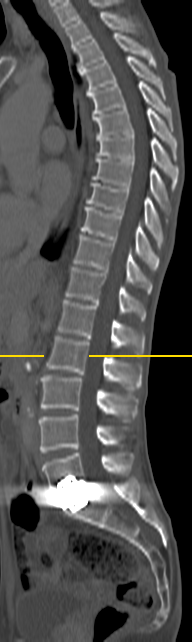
The yellow line on this side view shows where the following axial slice lies.
Level: L2.
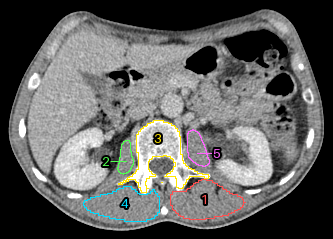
CT, axial slice, soft-tissue window.
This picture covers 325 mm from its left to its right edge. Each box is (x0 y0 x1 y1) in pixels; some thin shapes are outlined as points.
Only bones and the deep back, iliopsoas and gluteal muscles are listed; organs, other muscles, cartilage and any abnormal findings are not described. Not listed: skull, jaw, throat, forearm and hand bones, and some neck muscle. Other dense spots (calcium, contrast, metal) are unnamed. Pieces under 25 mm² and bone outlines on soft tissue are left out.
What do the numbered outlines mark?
1: left paraspinal muscles
2: right psoas muscle
3: L2
4: right paraspinal muscles
5: left psoas muscle
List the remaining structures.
Part of L1: (161 208 166 213)
Left rib 9: (303 88 312 102)
Left rib 10: (307 129 312 145)
Left rib 11: (281 173 292 182)
Left rib 12: (246 189 260 193)
Right rib 9: (29 74 37 87)
Right rib 10: (19 119 25 135)
Right rib 11: (33 168 45 179)
Right rib 12: (69 194 80 196)